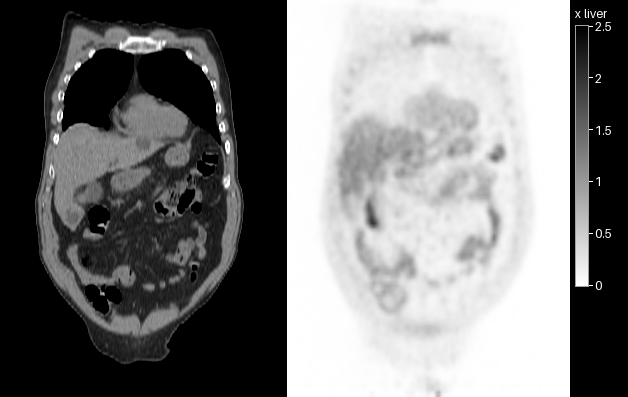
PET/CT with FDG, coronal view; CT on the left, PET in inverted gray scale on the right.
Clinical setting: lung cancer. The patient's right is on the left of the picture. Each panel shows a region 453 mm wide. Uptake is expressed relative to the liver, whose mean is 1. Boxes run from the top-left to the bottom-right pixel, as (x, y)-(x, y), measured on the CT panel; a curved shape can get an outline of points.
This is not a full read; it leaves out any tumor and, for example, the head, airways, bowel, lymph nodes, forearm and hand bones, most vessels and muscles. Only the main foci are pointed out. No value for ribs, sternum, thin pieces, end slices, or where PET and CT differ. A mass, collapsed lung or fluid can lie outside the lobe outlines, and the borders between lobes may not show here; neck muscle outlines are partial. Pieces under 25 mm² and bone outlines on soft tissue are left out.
The plane lies in the front part of the trunk.
On this slice:
Gallbladder: (76, 181)-(102, 202); mean uptake 0.7 times the liver's
Liver: (54, 122)-(164, 227); here 0.9 times the whole liver's mean
Right middle lobe: (63, 97)-(118, 127); mean uptake 0.3 times the liver's
Left upper lobe: (139, 50)-(219, 143); mean uptake 0.2 times the liver's
Right upper lobe: (65, 50)-(132, 99); mean uptake 0.2 times the liver's
Stomach: (113, 166)-(149, 190) and (165, 147)-(188, 165); mean uptake 0.5 times the liver's
Myocardium: (155, 106)-(188, 137)
Left ventricle: (162, 109)-(184, 133); mean uptake 0.7 times the liver's
Right ventricle: (122, 94)-(165, 140); mean uptake 0.6 times the liver's
Sternum: (120, 38)-(160, 52)
Right ribs: (89, 50)-(94, 58) and (75, 63)-(80, 71) and (65, 75)-(69, 83) and (59, 94)-(63, 99) and (57, 113)-(62, 121) and (54, 134)-(58, 143) and (49, 166)-(53, 177)
Left ribs: (185, 50)-(191, 58) and (202, 66)-(206, 74) and (210, 81)-(215, 90) and (216, 103)-(220, 115) and (219, 122)-(224, 133) and (225, 141)-(229, 152) and (225, 175)-(229, 180)